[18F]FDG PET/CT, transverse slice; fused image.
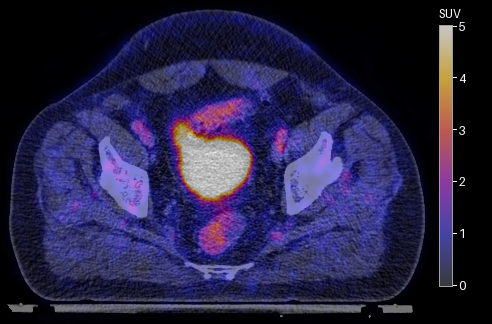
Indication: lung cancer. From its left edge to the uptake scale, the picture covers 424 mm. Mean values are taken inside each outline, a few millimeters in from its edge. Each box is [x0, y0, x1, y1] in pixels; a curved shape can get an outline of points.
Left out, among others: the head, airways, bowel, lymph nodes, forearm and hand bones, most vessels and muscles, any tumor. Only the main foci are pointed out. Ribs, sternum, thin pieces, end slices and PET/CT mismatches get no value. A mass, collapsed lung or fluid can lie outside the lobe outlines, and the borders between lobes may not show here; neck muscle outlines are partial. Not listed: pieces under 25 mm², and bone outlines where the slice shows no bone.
The slice passes through the pelvis.
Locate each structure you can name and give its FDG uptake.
Outlined structures:
Bladder: [193, 154, 207, 167]
Left external iliac artery: [277, 128, 287, 141]
Right external iliac artery: [131, 121, 142, 132]
Left external iliac vein: [271, 139, 282, 163]
Right external iliac vein: [139, 130, 155, 146]
Left gluteus maximus: [251, 221, 381, 283]; mean SUV 0.6
Right gluteus maximus: [45, 216, 189, 284]; mean SUV 0.6
Left gluteus medius: [314, 135, 392, 229]; mean SUV 0.8
Right gluteus medius: [39, 144, 104, 224] and [109, 219, 122, 227]; mean SUV 0.8
Left gluteus minimus: outline 347,130 358,136 358,157 352,178 338,197 319,206 342,166 343,133; mean SUV 1.0
Right gluteus minimus: outline 79,136 87,141 96,178 118,207 100,201 86,184 73,155 74,142; mean SUV 0.7
Left iliopsoas muscle: [288, 106, 346, 151]; mean SUV 0.7
Right iliopsoas muscle: [89, 116, 145, 166]; mean SUV 0.6
Left pelvic bone: [285, 132, 341, 214]; mean SUV 0.8
Right pelvic bone: [99, 138, 147, 217]; mean SUV 1.2
Sacrum: [188, 262, 252, 278]
Increased uptake in or close to the bladder lies at [176, 125, 249, 198]; peak above the display maximum of SUV 5.